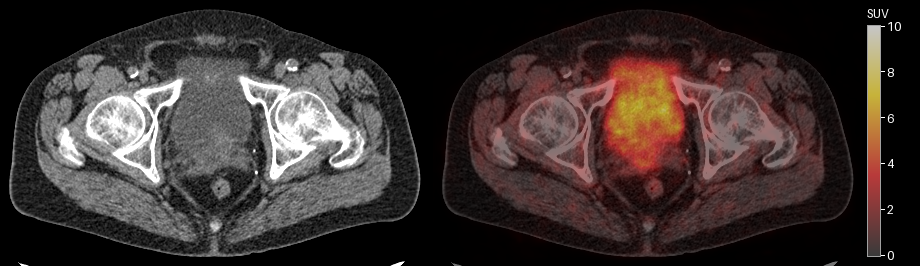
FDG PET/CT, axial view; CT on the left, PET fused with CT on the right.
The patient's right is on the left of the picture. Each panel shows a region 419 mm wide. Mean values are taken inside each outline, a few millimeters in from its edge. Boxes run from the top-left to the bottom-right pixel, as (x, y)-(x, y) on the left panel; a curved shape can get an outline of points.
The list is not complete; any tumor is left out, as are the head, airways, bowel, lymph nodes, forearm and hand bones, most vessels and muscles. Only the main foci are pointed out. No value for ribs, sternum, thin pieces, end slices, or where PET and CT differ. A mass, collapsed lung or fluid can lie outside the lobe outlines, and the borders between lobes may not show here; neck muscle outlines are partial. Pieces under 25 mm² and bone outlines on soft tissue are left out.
Pelvis.
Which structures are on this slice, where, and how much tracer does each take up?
Anatomy and uptake:
Bladder: (174, 81)-(250, 144) and (206, 157)-(218, 169) and (181, 59)-(199, 66); SUV up to 7.9 here
Left femoral artery: (286, 59)-(299, 70)
Right femoral artery: (127, 67)-(137, 76)
Left femoral vein: (273, 62)-(286, 78)
Right femoral vein: (138, 70)-(148, 82)
Left gluteus maximus: outline (376, 157) (385, 162) (388, 173) (385, 183) (374, 195) (327, 207) (257, 235) (242, 238) (233, 235) (239, 220) (275, 194) (307, 180) (348, 173); mean SUV 0.6
Right gluteus maximus: outline (47, 162) (57, 163) (66, 170) (120, 180) (143, 191) (188, 225) (188, 238) (153, 232) (78, 203) (53, 183) (47, 175); mean SUV 0.7
Right gluteus medius: (39, 117)-(61, 156); mean SUV 1.0
Left iliopsoas muscle: (296, 63)-(339, 106); mean SUV 0.9
Right iliopsoas muscle: (93, 67)-(126, 89); mean SUV 1.1
Left pelvic bone around the acetabulum: outline (236, 76) (289, 88) (289, 95) (272, 108) (272, 116) (275, 114) (278, 124) (290, 137) (314, 147) (302, 159) (286, 167) (277, 178) (270, 178) (272, 140) (266, 114) (262, 106) (257, 102) (252, 104) (246, 98) (239, 89); mean SUV 1.1
Right pelvic bone around the acetabulum: outline (179, 77) (185, 79) (182, 92) (157, 116) (154, 166) (158, 181) (153, 183) (142, 170) (121, 161) (113, 153) (149, 129) (149, 111) (140, 104) (139, 109) (133, 94) (143, 88) (163, 87); mean SUV 1.2
Coccyx or lowest sacrum: (210, 222)-(218, 230)
Left femur: (275, 91)-(364, 167); mean SUV 0.6
Right femur: (81, 95)-(145, 150) and (58, 127)-(80, 164); mean SUV 0.7
Increased uptake in or close to the bladder lies at (174, 64)-(248, 154) and (203, 158)-(217, 166); brightest of these: SUV up to 7.9 here.